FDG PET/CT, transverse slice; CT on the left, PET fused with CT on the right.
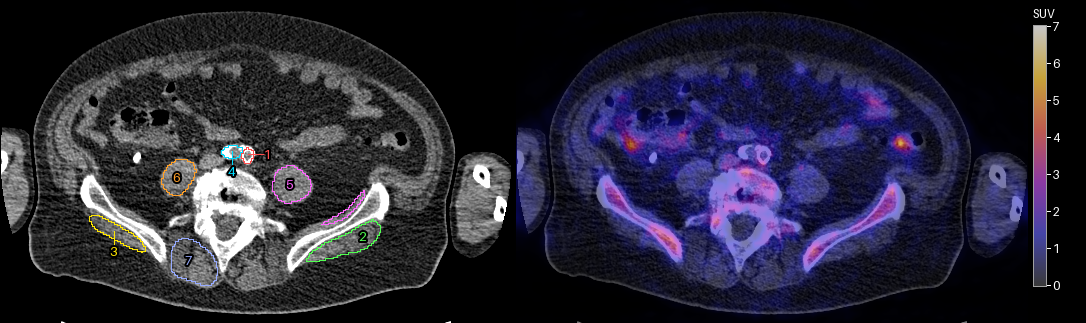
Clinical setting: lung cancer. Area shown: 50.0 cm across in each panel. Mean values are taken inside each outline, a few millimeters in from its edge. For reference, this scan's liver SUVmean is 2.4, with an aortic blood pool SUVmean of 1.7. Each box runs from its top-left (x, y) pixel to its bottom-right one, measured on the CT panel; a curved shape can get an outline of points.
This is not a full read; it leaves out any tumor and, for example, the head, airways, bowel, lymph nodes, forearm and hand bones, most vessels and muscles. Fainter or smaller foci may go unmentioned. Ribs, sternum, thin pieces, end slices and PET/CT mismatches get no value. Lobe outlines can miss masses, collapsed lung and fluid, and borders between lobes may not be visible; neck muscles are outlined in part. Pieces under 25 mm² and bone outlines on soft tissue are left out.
Pelvis.
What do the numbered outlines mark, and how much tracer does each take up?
1: left common iliac artery
2: left gluteus medius, mean SUV 0.6
3: right gluteus medius, mean SUV 0.8
4: right common iliac artery
5: left psoas and iliacus, mean SUV 1.1
6: right psoas muscle, mean SUV 1.1
7: right paraspinal muscles, mean SUV 0.7
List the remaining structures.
Left paraspinal muscles: (232, 250) to (282, 289); mean SUV 0.6
Left iliac bone: outline (377, 179) (384, 184) (388, 195) (387, 209) (382, 217) (371, 218) (321, 241) (289, 272) (286, 259) (298, 239) (312, 232) (333, 229) (350, 218); mean SUV 2.5
Right iliac bone: outline (89, 173) (121, 215) (159, 235) (165, 244) (165, 260) (158, 260) (133, 231) (84, 203) (80, 189); mean SUV 2.6
Vertebrae (parts of two levels): (194, 169) to (265, 198) and outline (212, 201) (233, 202) (243, 207) (250, 205) (258, 215) (280, 222) (285, 228) (280, 231) (268, 229) (263, 232) (263, 237) (255, 234) (247, 245) (228, 259) (227, 266) (221, 271) (220, 261) (209, 243) (211, 229) (197, 232) (194, 228) (197, 210) (200, 212) (204, 204) (208, 209) and (169, 213) to (191, 224); mean SUV 2.0
There is also increased uptake at (380, 139) to (388, 146) and (112, 140) to (118, 148) (highest among them: SUV up to 5.7 here), outside the named organs.